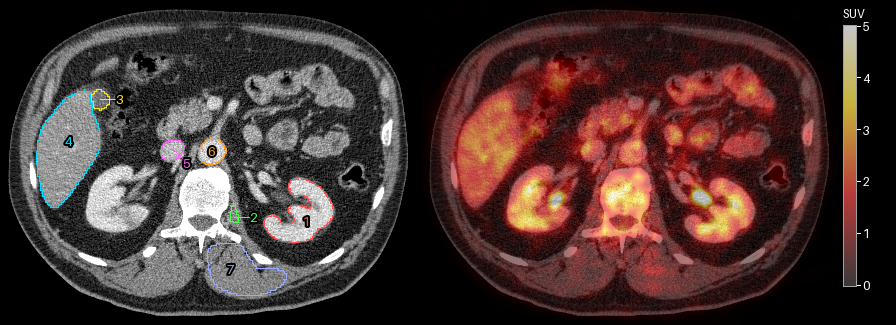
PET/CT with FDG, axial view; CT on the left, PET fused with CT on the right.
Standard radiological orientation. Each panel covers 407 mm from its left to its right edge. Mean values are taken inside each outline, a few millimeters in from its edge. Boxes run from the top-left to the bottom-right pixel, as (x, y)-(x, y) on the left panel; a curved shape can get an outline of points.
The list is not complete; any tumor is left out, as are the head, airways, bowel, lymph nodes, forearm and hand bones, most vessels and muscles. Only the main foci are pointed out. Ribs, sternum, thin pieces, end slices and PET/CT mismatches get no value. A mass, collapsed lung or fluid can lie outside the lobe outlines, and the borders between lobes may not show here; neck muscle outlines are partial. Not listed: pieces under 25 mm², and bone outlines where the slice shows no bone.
The slice passes through the abdomen.
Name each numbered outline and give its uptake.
1: left kidney, SUVmean about 2.7
2: left psoas
3: gallbladder, SUVmean about 0.7
4: liver, SUVmean about 2.3
5: inferior vena cava, SUVmean about 1.9
6: aorta, SUVmean about 2.2
7: left deep back muscles, SUVmean about 1.0
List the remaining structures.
Right kidney: (85, 165)-(147, 232); SUVmean about 2.8
Pancreas: (170, 99)-(212, 130); SUVmean about 1.8
Right deep back muscles: (114, 243)-(195, 293); SUVmean about 0.7
Right psoas: (167, 197)-(176, 221)
Vertebra: (162, 168)-(240, 250); SUVmean about 3.2
Right ribs: (30, 163)-(35, 187) and (142, 246)-(155, 256) and (79, 253)-(106, 264)
Left ribs: (382, 120)-(390, 144) and (374, 188)-(383, 207) and (319, 248)-(343, 262) and (253, 254)-(270, 262)
On PET there is increased uptake at (272, 190)-(289, 204) and (310, 199)-(318, 209), in or next to the left kidney (brightest of these: peak over SUV 5, where the scale ends). On PET there is increased uptake at (104, 186)-(112, 194) and (130, 194)-(141, 207), in or next to the right kidney (brightest of these: peak over SUV 5, where the scale ends).